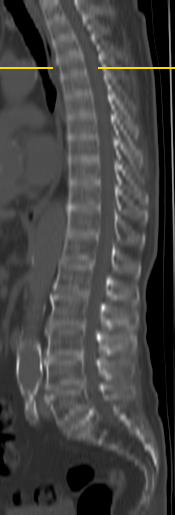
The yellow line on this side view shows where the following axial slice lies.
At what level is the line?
The slice is at T4.
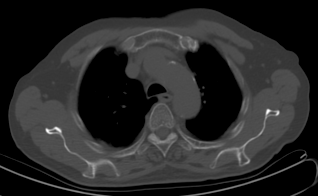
Axial CT, bone window.
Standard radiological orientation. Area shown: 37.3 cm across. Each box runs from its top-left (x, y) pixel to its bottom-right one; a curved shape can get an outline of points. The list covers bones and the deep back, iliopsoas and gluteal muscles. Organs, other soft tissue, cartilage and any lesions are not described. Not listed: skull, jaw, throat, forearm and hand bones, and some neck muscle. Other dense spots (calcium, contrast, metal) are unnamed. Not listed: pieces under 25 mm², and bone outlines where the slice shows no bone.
[{"structure": "T4", "location": "(149, 103) to (173, 130) and (148, 136) to (176, 155)"}, {"structure": "part of T5", "location": "(138, 144) to (147, 153) and (181, 142) to (190, 149) and (148, 134) to (156, 138) and (168, 133) to (175, 137)"}, {"structure": "left rib 2", "location": "(228, 60) to (243, 83)"}, {"structure": "left rib 3", "location": "(241, 99) to (248, 113)"}, {"structure": "left rib 4", "location": "(232, 122) to (243, 137)"}, {"structure": "left rib 5", "location": "outline (177, 127) (186, 136) (197, 142) (215, 142) (220, 145) (209, 148) (192, 147) (177, 132)"}, {"structure": "right rib 2", "location": "(77, 47) to (98, 82)"}, {"structure": "right rib 3", "location": "(74, 114) to (83, 130)"}, {"structure": "right rib 4", "location": "(88, 142) to (106, 152)"}, {"structure": "right rib 5", "location": "(117, 133) to (145, 156)"}, {"structure": "sternum", "location": "(131, 28) to (182, 48)"}, {"structure": "left scapula", "location": "outline (266, 109) (278, 110) (279, 113) (269, 116) (262, 132) (246, 145) (245, 153) (249, 161) (241, 165) (237, 156) (227, 151) (217, 158) (213, 166) (221, 150) (239, 146) (261, 130)"}, {"structure": "right scapula", "location": "outline (55, 126) (61, 129) (65, 143) (71, 151) (89, 160) (105, 157) (112, 162) (118, 174) (111, 165) (104, 163) (96, 168) (93, 177) (85, 176) (83, 173) (87, 168) (86, 163) (66, 149) (63, 139) (58, 134) (46, 132) (46, 128)"}, {"structure": "left paraspinal muscles", "location": "(169, 145) to (192, 160)"}, {"structure": "right paraspinal muscles", "location": "(137, 147) to (160, 164)"}]